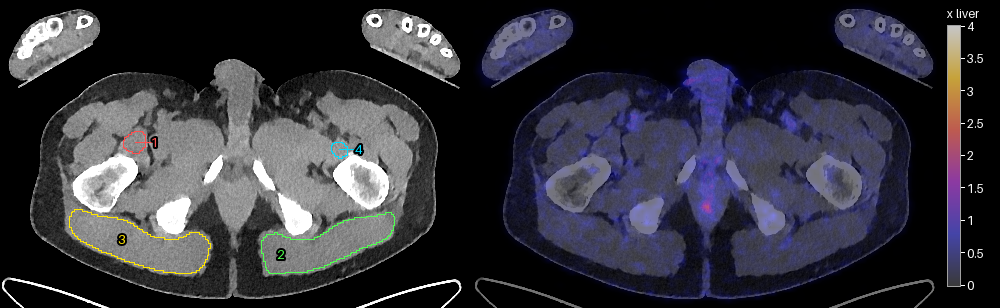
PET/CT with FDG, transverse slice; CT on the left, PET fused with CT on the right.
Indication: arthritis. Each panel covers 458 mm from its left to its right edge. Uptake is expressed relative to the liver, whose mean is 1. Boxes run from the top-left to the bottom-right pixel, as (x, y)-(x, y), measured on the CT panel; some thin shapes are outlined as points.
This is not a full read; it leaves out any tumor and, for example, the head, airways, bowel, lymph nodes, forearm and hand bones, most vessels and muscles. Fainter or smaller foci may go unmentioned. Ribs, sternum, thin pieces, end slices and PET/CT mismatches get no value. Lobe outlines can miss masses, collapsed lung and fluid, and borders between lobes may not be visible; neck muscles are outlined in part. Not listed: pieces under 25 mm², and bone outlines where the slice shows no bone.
Pelvis.
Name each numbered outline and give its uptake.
1: right iliopsoas muscle, about 0.3 x liver
2: left gluteus maximus, about 0.2 x liver
3: right gluteus maximus, about 0.2 x liver
4: left iliopsoas muscle
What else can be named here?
Left ischiopubic ramus and ischium: outline (255, 161) (261, 162) (275, 189) (287, 201) (311, 214) (311, 226) (304, 232) (295, 235) (287, 230) (278, 202) (255, 174); about 0.4 x liver
Right ischium: (156, 198)-(191, 235); about 0.4 x liver
Right ischiopubic ramus: (201, 158)-(220, 186)
Left femur: (332, 153)-(389, 207); about 0.2 x liver
Right femur: (73, 155)-(137, 212); about 0.1 x liver